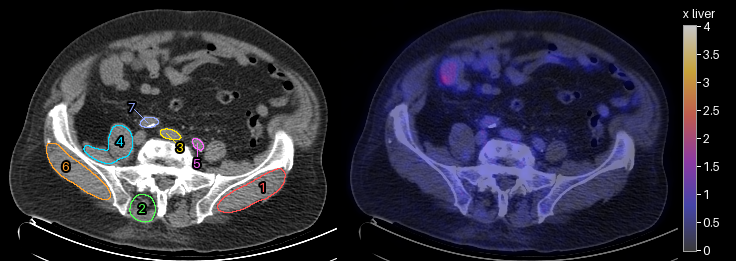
[18F]FDG PET/CT, transverse slice; CT on the left, PET fused with CT on the right.
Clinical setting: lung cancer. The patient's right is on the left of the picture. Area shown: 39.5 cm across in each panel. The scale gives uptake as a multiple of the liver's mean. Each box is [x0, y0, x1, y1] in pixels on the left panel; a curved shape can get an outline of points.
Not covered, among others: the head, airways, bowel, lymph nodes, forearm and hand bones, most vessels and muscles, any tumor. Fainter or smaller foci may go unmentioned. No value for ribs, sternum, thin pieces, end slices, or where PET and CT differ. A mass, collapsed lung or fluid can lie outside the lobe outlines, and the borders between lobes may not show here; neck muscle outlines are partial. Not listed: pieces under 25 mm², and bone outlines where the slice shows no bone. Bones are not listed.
The slice passes through the pelvis.
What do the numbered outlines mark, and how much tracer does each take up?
1: left gluteus medius, mean uptake 0.3 times the liver's
2: right deep back muscles, mean uptake 0.4 times the liver's
3: left common iliac vein
4: right iliopsoas, mean uptake 0.4 times the liver's
5: left iliac artery
6: right gluteus medius, mean uptake 0.3 times the liver's
7: right iliac artery
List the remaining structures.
Right common iliac vein: [134, 131, 145, 143]
Left deep back muscles: [168, 199, 193, 226]; mean uptake 0.5 times the liver's
Right gluteus maximus: [99, 205, 110, 210]
Left iliacus: outline 270,144 268,156 256,167 236,174 219,171 222,164 250,160; mean uptake 0.3 times the liver's
Left psoas: [204, 141, 225, 160]; mean uptake 0.3 times the liver's